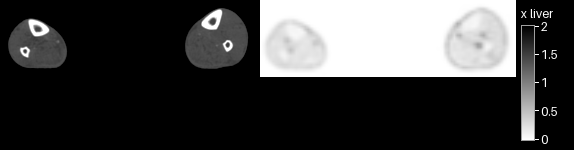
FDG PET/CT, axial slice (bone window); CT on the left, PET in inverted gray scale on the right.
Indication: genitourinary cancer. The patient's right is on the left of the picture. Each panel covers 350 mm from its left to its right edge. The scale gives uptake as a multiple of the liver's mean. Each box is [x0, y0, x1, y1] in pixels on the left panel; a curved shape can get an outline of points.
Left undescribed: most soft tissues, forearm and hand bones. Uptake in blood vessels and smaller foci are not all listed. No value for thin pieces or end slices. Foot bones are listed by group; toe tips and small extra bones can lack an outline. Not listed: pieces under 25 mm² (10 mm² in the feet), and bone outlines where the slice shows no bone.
The slice passes through the lower legs.
Left fibula: [222, 39, 232, 51]. Right fibula: [20, 46, 29, 57]. Left tibia, [201, 9, 222, 30], mean uptake 0.1 times the liver's. The right tibia is at [27, 19, 49, 36], mean uptake 0.2 times the liver's.